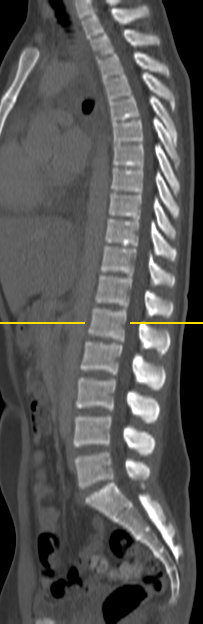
Sagittal CT along the spine; the yellow line, broken over the vertebra, marks the level of the next picture.
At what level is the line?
The line crosses the L1 vertebral body.
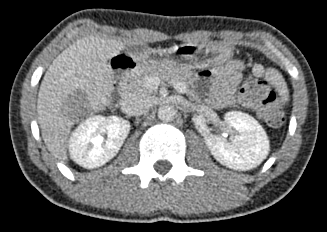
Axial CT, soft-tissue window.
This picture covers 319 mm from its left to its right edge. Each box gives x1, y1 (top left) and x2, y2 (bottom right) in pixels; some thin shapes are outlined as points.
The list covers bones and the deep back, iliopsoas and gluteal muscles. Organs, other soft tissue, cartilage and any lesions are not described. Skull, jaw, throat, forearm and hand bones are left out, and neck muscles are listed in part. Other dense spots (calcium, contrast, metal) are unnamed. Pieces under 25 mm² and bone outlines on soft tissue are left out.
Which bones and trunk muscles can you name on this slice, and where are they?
[{"structure": "L1 vertebra", "location": "x1=123 y1=124 x2=203 y2=187"}, {"structure": "left 9th rib", "location": "x1=290 y1=68 x2=296 y2=76"}, {"structure": "left 10th rib", "location": "x1=290 y1=117 x2=296 y2=133"}, {"structure": "left 11th rib", "location": "x1=264 y1=157 x2=274 y2=170"}, {"structure": "right 9th rib", "location": "x1=32 y1=66 x2=42 y2=83"}, {"structure": "right 10th rib", "location": "x1=32 y1=121 x2=37 y2=137"}, {"structure": "right 11th rib", "location": "x1=58 y1=163 x2=72 y2=179"}, {"structure": "left deep back muscles", "location": "x1=167 y1=175 x2=243 y2=211"}, {"structure": "right deep back muscles", "location": "x1=79 y1=177 x2=159 y2=211"}, {"structure": "left psoas", "location": "x1=187 y1=131 x2=209 y2=165"}, {"structure": "right psoas", "location": "x1=120 y1=135 x2=135 y2=162"}]